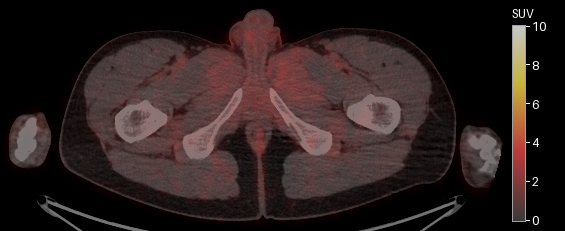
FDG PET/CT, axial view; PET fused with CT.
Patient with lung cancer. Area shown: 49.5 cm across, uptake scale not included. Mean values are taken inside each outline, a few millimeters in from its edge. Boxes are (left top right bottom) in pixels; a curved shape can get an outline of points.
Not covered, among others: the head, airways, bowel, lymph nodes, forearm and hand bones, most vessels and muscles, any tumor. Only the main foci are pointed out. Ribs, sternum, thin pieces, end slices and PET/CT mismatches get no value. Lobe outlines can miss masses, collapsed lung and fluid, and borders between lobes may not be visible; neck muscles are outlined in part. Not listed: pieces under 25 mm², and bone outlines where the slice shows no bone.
Pelvis.
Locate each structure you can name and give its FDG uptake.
Structures:
- Left gluteus maximus: (285 142 406 197); SUVmean 0.5
- Right gluteus maximus: (109 149 235 196); SUVmean 0.6
- Left iliopsoas: (345 74 366 95); SUVmean 0.7
- Right iliopsoas: (147 78 166 100); SUVmean 0.6
- Left inferior pubic (ischiopubic) ramus and ischium: outline 270,88 298,118 330,133 331,144 325,153 314,155 303,147 272,103; SUVmean 1.0
- Right inferior pubic (ischiopubic) ramus and ischium: outline 239,89 240,100 217,129 209,153 199,159 189,157 183,138 211,123; SUVmean 0.9
- Left femur: (348 94 400 133); SUVmean 0.7
- Right femur: (114 101 166 142); SUVmean 0.6